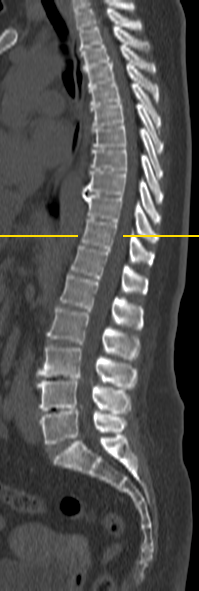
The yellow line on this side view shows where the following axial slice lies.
Level: T11.
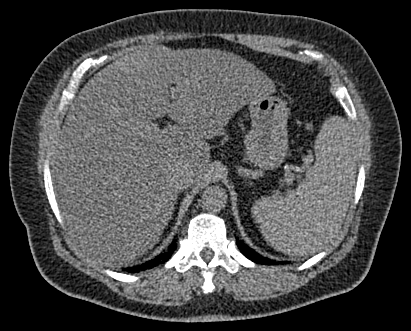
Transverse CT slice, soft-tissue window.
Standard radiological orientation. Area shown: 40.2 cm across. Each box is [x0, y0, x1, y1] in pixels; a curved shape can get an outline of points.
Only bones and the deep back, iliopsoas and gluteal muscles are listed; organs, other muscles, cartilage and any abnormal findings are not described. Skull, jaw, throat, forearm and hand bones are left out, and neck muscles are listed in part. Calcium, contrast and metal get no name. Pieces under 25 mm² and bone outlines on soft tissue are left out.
| Structure | Location |
|---|---|
| part of T10 | [202, 271, 213, 290] |
| T11 | [176, 214, 238, 272] |
| left rib 8 | [337, 88, 356, 119] |
| left rib 9 | [356, 169, 364, 202] |
| left rib 10 | [299, 254, 322, 268] |
| left rib 11 | [228, 242, 254, 266] |
| right rib 8 | [62, 91, 73, 99] |
| right rib 9 | [45, 166, 61, 222] |
| right rib 10 | [109, 273, 138, 281] |
| right rib 11 | [166, 241, 186, 267] |
| left paraspinal muscles | [214, 269, 284, 296] |
| right paraspinal muscles | [140, 271, 202, 299] |